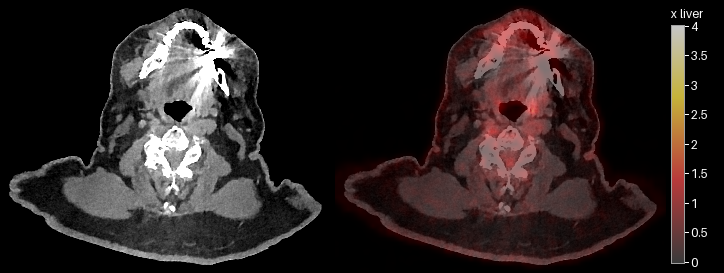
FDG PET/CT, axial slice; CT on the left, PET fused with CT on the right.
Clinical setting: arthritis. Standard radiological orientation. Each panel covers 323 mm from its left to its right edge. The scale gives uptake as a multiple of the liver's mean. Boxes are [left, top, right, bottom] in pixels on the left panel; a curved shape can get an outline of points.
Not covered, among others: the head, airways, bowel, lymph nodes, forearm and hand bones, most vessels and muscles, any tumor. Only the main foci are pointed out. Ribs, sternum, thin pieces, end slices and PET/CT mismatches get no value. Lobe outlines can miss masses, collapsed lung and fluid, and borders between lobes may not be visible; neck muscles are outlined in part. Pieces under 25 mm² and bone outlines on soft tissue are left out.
Level of the middle cervical spine.
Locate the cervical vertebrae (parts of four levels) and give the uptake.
At [161, 127, 188, 143] and [143, 138, 200, 176] and [166, 172, 179, 193] and [169, 204, 174, 211]; mean uptake 0.5 times the liver's.
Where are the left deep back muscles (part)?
At [180, 184, 202, 206].
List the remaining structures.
Right deep back muscles (part): [145, 191, 155, 201]
A focus of increased uptake lies at the level of the middle of the neck, left of the midline, in front of the spine, at [195, 105, 200, 112]; peak uptake 1.6 times the liver's mean.